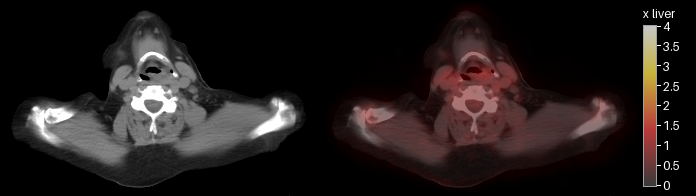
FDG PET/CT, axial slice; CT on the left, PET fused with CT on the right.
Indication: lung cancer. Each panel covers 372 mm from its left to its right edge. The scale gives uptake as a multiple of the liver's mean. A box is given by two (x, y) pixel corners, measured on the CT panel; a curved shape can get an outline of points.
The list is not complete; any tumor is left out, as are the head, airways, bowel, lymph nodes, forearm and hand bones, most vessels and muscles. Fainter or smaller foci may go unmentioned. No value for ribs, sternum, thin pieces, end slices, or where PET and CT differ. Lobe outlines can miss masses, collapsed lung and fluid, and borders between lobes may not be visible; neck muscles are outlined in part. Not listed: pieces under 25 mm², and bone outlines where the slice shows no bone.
Middle of the neck.
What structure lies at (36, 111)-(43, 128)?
Right scapula.
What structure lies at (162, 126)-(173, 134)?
Left deep back muscles (part).
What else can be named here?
Right clavicle: (44, 109)-(70, 122)
Left scapula: (257, 115)-(284, 133) and (279, 104)-(283, 110)
Right deep back muscles (part): (135, 130)-(141, 134)
Cervical vertebrae (parts of three levels): (146, 85)-(160, 93) and outline (144, 90) (152, 94) (169, 90) (171, 92) (163, 96) (167, 100) (176, 98) (173, 111) (163, 110) (155, 117) (155, 128) (150, 127) (152, 119) (149, 114) (131, 105) (133, 97) (140, 98) (142, 94) (139, 91) and (150, 129)-(155, 134)